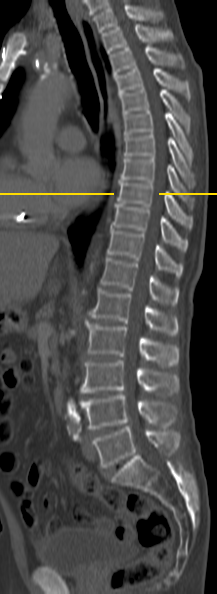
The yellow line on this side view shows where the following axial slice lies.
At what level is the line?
The line runs through the body of T9.
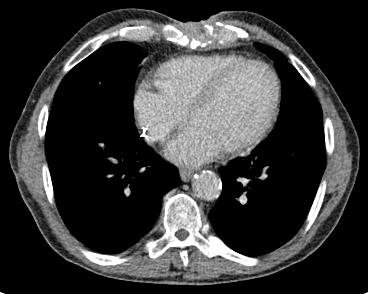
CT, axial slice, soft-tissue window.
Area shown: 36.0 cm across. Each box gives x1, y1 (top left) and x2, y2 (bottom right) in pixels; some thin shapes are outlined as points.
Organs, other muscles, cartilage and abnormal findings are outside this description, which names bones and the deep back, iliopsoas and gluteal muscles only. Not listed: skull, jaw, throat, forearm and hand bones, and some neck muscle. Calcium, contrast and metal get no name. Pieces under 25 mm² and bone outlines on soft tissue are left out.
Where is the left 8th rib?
At x1=304 y1=183 x2=324 y2=233.
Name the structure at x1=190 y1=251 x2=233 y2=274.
Left deep back muscles.
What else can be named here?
Left 6th rib: x1=291 y1=57 x2=315 y2=86
Left 7th rib: x1=325 y1=120 x2=332 y2=153
Part of T8: x1=181 y1=251 x2=187 y2=263
Right 7th rib: x1=39 y1=106 x2=47 y2=137
Right 9th rib: x1=85 y1=252 x2=126 y2=263
Right 6th rib: x1=64 y1=42 x2=93 y2=71
Right deep back muscles: x1=133 y1=251 x2=181 y2=271
Left 9th rib: outline 209,235 219,239 228,249 242,257 255,260 248,265 217,254 207,238 and x1=202 y1=225 x2=207 y2=233
T9 vertebra: x1=150 y1=195 x2=213 y2=257
Right 8th rib: x1=44 y1=167 x2=52 y2=202